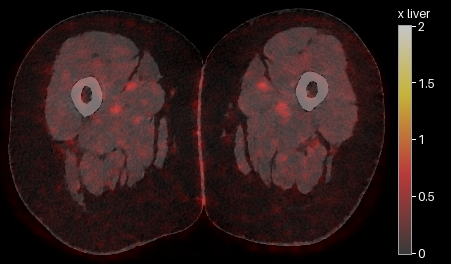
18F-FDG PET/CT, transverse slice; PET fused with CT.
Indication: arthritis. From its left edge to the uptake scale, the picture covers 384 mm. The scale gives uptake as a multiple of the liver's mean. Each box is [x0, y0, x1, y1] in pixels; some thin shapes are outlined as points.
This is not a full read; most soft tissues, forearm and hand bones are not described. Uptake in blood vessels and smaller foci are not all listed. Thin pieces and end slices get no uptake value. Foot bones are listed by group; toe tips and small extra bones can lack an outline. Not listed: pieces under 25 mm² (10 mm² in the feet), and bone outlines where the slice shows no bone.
The slice passes through the thighs.
[{"structure": "left femur", "location": "[296, 69, 329, 110]", "uptake": "mean uptake 0.1 times the liver's"}, {"structure": "right femur", "location": "[72, 76, 103, 114]", "uptake": "mean uptake 0.1 times the liver's"}]